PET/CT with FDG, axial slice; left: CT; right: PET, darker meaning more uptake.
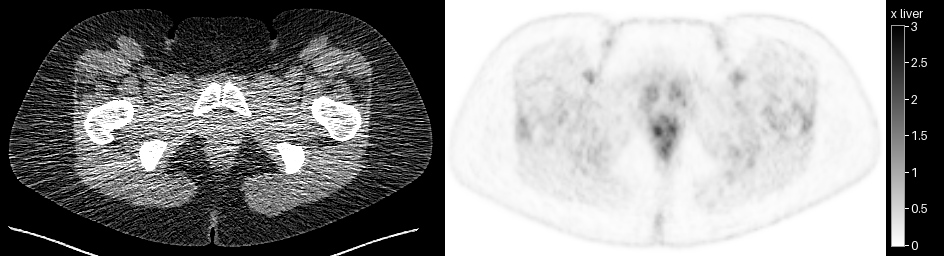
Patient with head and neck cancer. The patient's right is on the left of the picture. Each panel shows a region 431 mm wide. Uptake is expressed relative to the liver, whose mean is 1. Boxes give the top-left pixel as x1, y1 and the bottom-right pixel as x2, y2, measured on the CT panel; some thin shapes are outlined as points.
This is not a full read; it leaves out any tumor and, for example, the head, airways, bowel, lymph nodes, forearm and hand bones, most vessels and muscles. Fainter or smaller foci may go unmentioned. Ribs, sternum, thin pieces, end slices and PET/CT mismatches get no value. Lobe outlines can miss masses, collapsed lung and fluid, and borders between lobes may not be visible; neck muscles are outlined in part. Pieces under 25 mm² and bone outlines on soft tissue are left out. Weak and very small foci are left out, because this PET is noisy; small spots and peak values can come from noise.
Pelvic level.
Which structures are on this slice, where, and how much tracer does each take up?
Left gluteus maximus, x1=246 y1=145 x2=360 y2=213, mean uptake 0.2 times the liver's. Right gluteus maximus, x1=78 y1=145 x2=192 y2=205, mean uptake 0.3 times the liver's. Left iliopsoas x1=304 y1=77 x2=322 y2=96: mean uptake 0.3 times the liver's. The right iliopsoas is at x1=121 y1=76 x2=139 y2=93, mean uptake 0.2 times the liver's. The left pubic bone is at x1=223 y1=80 x2=251 y2=118, mean uptake 0.9 times the liver's. The left ischium is at x1=277 y1=142 x2=303 y2=173, mean uptake 0.6 times the liver's. Right pubic bone, x1=193 y1=82 x2=220 y2=116, mean uptake 0.8 times the liver's. Right ischium x1=140 y1=139 x2=166 y2=170: mean uptake 0.6 times the liver's. The left femur is at x1=310 y1=97 x2=360 y2=141, mean uptake 0.5 times the liver's. Right femur, x1=83 y1=99 x2=134 y2=144, mean uptake 0.5 times the liver's.